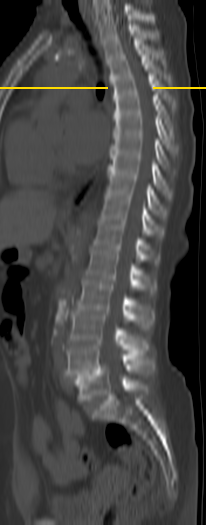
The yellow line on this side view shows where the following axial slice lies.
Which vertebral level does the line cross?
The line crosses the T5 vertebral body.
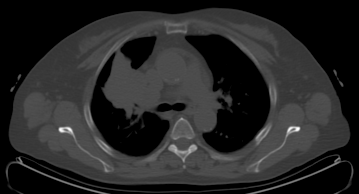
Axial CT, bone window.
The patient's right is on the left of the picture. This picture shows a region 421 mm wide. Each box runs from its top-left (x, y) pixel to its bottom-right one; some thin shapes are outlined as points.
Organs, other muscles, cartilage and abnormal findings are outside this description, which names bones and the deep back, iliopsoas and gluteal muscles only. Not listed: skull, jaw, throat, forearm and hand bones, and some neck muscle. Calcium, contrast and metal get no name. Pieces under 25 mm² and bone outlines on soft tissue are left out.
Labeled structures:
- T5 vertebra: (171, 118) to (194, 139) and (168, 146) to (196, 161)
- Part of T6: (189, 145) to (195, 148)
- Left 3rd rib: (229, 36) to (258, 65)
- Left 4th rib: (270, 85) to (275, 105)
- Left 5th rib: (255, 124) to (270, 145)
- Left 6th rib: (196, 139) to (224, 159)
- Right 3rd rib: (96, 32) to (134, 75)
- Right 4th rib: (84, 105) to (93, 129)
- Right 5th rib: (96, 139) to (112, 155)
- Right 6th rib: (145, 138) to (169, 161)
- Sternum: (166, 22) to (186, 33)
- Left scapula: outline (291, 125) (298, 126) (298, 131) (290, 133) (283, 145) (261, 162) (258, 170) (248, 168) (249, 165) (277, 148) (283, 142) (286, 131)
- Right scapula: outline (61, 126) (69, 126) (77, 142) (92, 155) (111, 166) (112, 169) (108, 171) (104, 170) (100, 161) (81, 149) (70, 134) (59, 131) (58, 129)
- Left deep back muscles: (187, 153) to (211, 169)
- Right deep back muscles: (154, 153) to (180, 169)